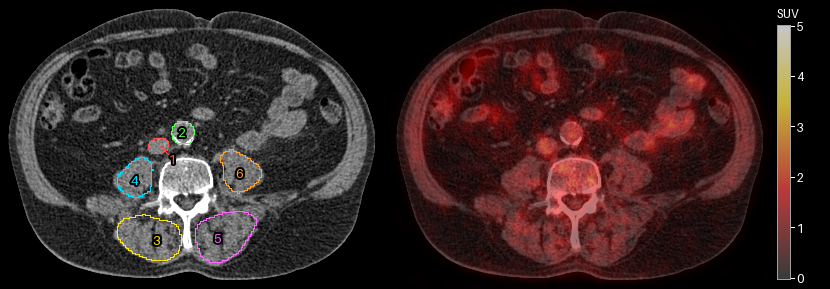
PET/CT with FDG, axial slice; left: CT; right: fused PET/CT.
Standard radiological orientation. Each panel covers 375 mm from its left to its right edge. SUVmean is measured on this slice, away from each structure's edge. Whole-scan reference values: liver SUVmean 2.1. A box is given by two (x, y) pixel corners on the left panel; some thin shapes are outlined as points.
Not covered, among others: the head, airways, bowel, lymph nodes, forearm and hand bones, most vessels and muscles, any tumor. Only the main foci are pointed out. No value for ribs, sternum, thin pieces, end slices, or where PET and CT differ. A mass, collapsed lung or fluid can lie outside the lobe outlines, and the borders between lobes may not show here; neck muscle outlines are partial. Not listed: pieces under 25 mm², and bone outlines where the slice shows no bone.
Abdomen.
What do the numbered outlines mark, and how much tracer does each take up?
1: IVC, mean SUV 1.9, similar to the liver
2: aorta, mean SUV 1.6, below the liver
3: right paraspinal muscles, mean SUV 1.0
4: right psoas muscle, mean SUV 1.1
5: left paraspinal muscles, mean SUV 0.9
6: left psoas muscle, mean SUV 1.0
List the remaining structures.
Vertebra: (140, 158)-(211, 248); mean SUV 1.6